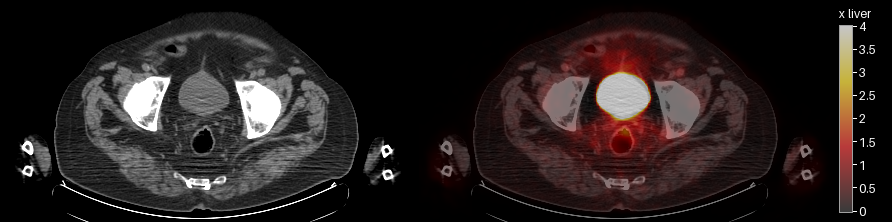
[18F]FDG PET/CT, transverse slice; left: CT; right: fused PET/CT.
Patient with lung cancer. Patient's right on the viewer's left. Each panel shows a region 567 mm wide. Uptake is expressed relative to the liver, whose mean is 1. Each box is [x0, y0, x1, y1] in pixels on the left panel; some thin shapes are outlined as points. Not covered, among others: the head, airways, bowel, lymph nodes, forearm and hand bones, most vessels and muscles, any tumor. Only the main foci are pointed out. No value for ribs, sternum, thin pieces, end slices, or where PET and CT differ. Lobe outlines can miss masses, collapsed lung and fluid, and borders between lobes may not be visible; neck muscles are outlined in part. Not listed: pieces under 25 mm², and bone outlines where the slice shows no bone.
Pelvis.
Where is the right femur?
At [127, 84, 150, 106].
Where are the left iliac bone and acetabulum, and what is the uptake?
At [236, 81, 280, 138]; about 0.1 x liver.
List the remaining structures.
Right external iliac or femoral artery: [142, 64, 149, 70]
Left femur: [250, 90, 270, 111]; about 0.1 x liver
Right gluteus maximus: [96, 138, 178, 195]; about 0.3 x liver
Left external iliac or femoral artery: [257, 69, 264, 76]
Right gluteus minimus: [104, 96, 132, 125]; about 0.2 x liver
Left iliopsoas muscle: [261, 75, 291, 89]; about 0.3 x liver
Right gluteus medius: [84, 95, 111, 136]; about 0.2 x liver
Left gluteus minimus: outline 299,97 304,99 304,103 294,118 279,133 271,135 276,125; about 0.2 x liver
Left external iliac or femoral vein: [250, 71, 256, 79]
Right external iliac or femoral vein: [151, 67, 156, 73]
Right iliac bone and acetabulum: [125, 77, 168, 130]; about 0.2 x liver
Left gluteus maximus: [216, 143, 315, 194]; about 0.2 x liver
Left gluteus medius: [287, 102, 321, 142]; about 0.2 x liver
Bladder: [179, 71, 228, 115]; peak above the display maximum of 4 x liver
Right iliopsoas muscle: [117, 68, 145, 80]; about 0.3 x liver
Sacrum: outline 174,173 186,179 207,179 212,182 223,176 225,180 222,183 212,182 207,189 199,184 192,184 189,187 184,180 175,179